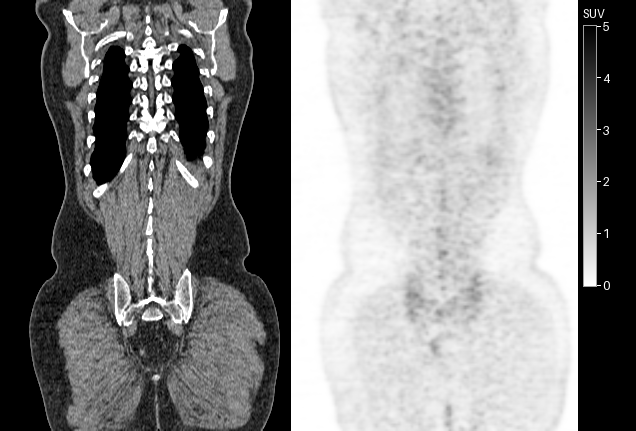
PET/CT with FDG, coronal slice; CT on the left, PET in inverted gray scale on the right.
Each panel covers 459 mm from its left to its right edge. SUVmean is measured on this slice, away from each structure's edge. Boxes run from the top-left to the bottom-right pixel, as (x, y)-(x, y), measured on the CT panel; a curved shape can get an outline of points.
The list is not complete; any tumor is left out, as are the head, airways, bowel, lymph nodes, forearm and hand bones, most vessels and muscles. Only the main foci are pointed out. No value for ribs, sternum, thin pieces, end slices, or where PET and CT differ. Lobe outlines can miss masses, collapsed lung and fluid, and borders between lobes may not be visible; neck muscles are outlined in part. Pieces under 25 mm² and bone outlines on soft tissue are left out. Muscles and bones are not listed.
The plane lies in the back part of the trunk.
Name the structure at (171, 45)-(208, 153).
Left lower lobe, SUVmean 0.6.
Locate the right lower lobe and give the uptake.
At (90, 67)-(132, 181); SUVmean 0.7.
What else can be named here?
Right upper lobe: (101, 45)-(125, 78)